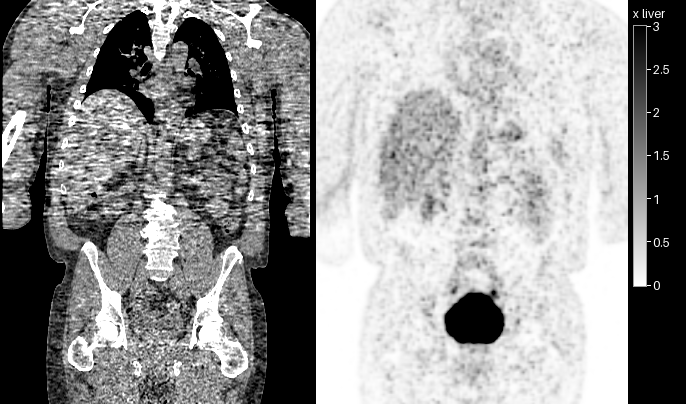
FDG PET/CT, coronal reformat; left: CT; right: PET, darker meaning more uptake.
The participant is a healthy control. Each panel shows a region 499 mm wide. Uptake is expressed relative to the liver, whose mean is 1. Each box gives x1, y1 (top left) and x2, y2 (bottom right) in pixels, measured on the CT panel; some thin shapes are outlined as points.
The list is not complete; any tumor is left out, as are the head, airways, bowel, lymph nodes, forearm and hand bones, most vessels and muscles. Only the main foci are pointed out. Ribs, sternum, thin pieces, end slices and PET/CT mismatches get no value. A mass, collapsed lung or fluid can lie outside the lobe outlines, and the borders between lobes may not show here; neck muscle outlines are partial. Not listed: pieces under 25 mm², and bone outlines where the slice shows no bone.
The plane lies in the middle of the trunk.
The left adrenal is at x1=177 y1=154 x2=181 y2=163. The right adrenal is at x1=135 y1=146 x2=144 y2=164. The bladder is at x1=135 y1=316 x2=182 y2=333, peak above the display maximum of 3 x liver. Left kidney x1=206 y1=170 x2=231 y2=217: about 1.0 x liver. Right kidney, x1=103 y1=193 x2=120 y2=219, about 1.4 x liver. The liver is at x1=65 y1=91 x2=146 y2=202, mean uptake on this slice 1.0 times the whole liver's mean. The lower lobe of the left lung is at x1=186 y1=81 x2=237 y2=116, about 0.3 x liver. Lower lobe of the right lung outline 130,78 133,81 137,81 137,93 151,102 153,116 150,123 147,122 133,101 118,90 96,90 85,99 85,92 89,82 101,81 102,79 120,81 121,79 and x1=129 y1=66 x2=135 y2=69 and x1=138 y1=63 x2=142 y2=66: about 0.3 x liver. Middle lobe of the right lung x1=90 y1=67 x2=129 y2=81: about 0.3 x liver. The upper lobe of the left lung is at x1=174 y1=19 x2=233 y2=97, about 0.3 x liver. Upper lobe of the right lung, x1=93 y1=12 x2=151 y2=69, about 0.2 x liver. Pancreas at x1=187 y1=149 x2=200 y2=159 and x1=214 y1=158 x2=219 y2=161. Spleen x1=229 y1=133 x2=244 y2=159: about 0.7 x liver. Stomach with its contents, x1=179 y1=123 x2=210 y2=148, about 1.1 x liver; in or next to it: up to 2.4 x liver. The left atrium is at x1=144 y1=81 x2=170 y2=96. The aorta is at x1=154 y1=105 x2=181 y2=189 and x1=172 y1=44 x2=187 y2=75, about 0.9 x liver. The left iliac vein is at x1=171 y1=263 x2=189 y2=299, about 0.9 x liver. Right iliac vein, x1=131 y1=261 x2=145 y2=296, about 0.8 x liver. The IVC is at x1=140 y1=151 x2=141 y2=156. Left gluteus maximus x1=228 y1=391 x2=239 y2=403: about 0.2 x liver. Right gluteus maximus, x1=72 y1=386 x2=84 y2=403, about 0.2 x liver. Left gluteus medius x1=227 y1=262 x2=248 y2=336: about 0.3 x liver. Right gluteus medius, x1=66 y1=255 x2=89 y2=339, about 0.2 x liver. The left gluteus minimus is at x1=218 y1=285 x2=234 y2=336, about 0.4 x liver. Right gluteus minimus outline 92,277 98,287 100,306 90,327 80,336 80,332 88,320 91,308: about 0.3 x liver. The left iliopsoas muscle is at x1=174 y1=198 x2=222 y2=296, about 0.2 x liver. Right iliopsoas muscle x1=97 y1=206 x2=142 y2=292: about 0.2 x liver. Left iliac bone and acetabulum outline 230,246 235,246 242,258 239,262 236,261 234,263 218,293 217,314 222,319 221,325 206,325 201,330 197,328 195,337 203,346 196,344 190,349 192,326 197,312 197,300 205,296 218,280 223,256: about 0.5 x liver. The left ischiopubic ramus is at x1=172 y1=360 x2=181 y2=375. The right iliac bone and acetabulum are at outline 86,242 93,243 95,246 97,267 104,282 120,297 119,308 123,319 123,328 125,329 126,349 121,346 112,346 119,334 106,322 96,321 96,316 101,309 101,293 96,275 87,256 80,251, about 0.5 x liver. Right ischiopubic ramus at x1=133 y1=362 x2=140 y2=375. Sacrum at x1=153 y1=277 x2=165 y2=280. Left femur x1=199 y1=322 x2=247 y2=378: about 0.2 x liver. The right femur is at x1=68 y1=321 x2=117 y2=371, about 0.2 x liver. The right humerus is at x1=2 y1=110 x2=25 y2=163, about 0.2 x liver. The left scapula is at outline 250,4 259,6 249,25 249,36 254,40 260,41 258,47 247,46 247,31 243,23 222,9 243,16 249,11 and x1=213 y1=3 x2=219 y2=8, about 0.3 x liver. Right scapula outline 97,0 104,0 97,3 87,13 82,23 81,33 70,33 69,29 71,26 78,26 82,21 83,15 87,11 87,3 93,3: about 0.4 x liver. Vertebrae (parts of 9 levels), x1=145 y1=0 x2=164 y2=8 and x1=171 y1=0 x2=189 y2=11 and x1=153 y1=7 x2=176 y2=27 and x1=152 y1=28 x2=168 y2=40 and x1=153 y1=41 x2=166 y2=53 and x1=157 y1=54 x2=162 y2=58 and x1=154 y1=195 x2=164 y2=195 and x1=146 y1=202 x2=171 y2=211 and x1=144 y1=209 x2=177 y2=230 and x1=141 y1=230 x2=179 y2=248 and x1=143 y1=250 x2=176 y2=270, about 0.7 x liver. The right ribs are at x1=141 y1=6 x2=148 y2=14 and x1=149 y1=20 x2=152 y2=27 and x1=103 y1=25 x2=112 y2=33 and x1=94 y1=48 x2=98 y2=56 and x1=86 y1=67 x2=91 y2=75 and x1=80 y1=85 x2=85 y2=91 and x1=74 y1=101 x2=79 y2=107 and x1=68 y1=116 x2=74 y2=125 and x1=62 y1=139 x2=67 y2=147 and x1=59 y1=161 x2=62 y2=169 and x1=61 y1=184 x2=64 y2=192. Left ribs: x1=183 y1=10 x2=194 y2=17 and x1=171 y1=25 x2=176 y2=31 and x1=214 y1=31 x2=224 y2=40 and x1=226 y1=54 x2=231 y2=59 and x1=230 y1=72 x2=235 y2=80 and x1=235 y1=89 x2=239 y2=97 and x1=237 y1=105 x2=242 y2=112 and x1=242 y1=124 x2=248 y2=132 and x1=247 y1=145 x2=252 y2=154 and x1=251 y1=165 x2=254 y2=172 and x1=249 y1=190 x2=252 y2=200.
On PET there is increased uptake at x1=128 y1=290 x2=187 y2=343, in or next to the bladder (peak above the display maximum of 3 x liver). Increased uptake in or close to the right kidney lies at x1=113 y1=205 x2=115 y2=208; up to 2.2 x liver. The bladder's uptake reaches beyond its CT outline.